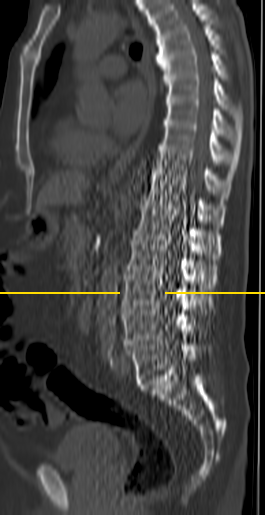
Sagittal CT along the spine; the yellow line, broken over the vertebra, marks the level of the next picture.
The line crosses the L3 vertebral body.
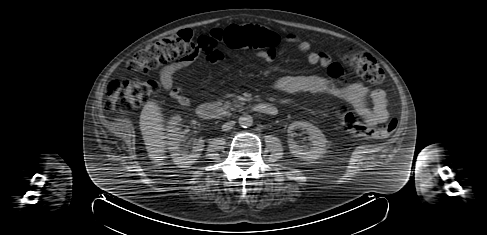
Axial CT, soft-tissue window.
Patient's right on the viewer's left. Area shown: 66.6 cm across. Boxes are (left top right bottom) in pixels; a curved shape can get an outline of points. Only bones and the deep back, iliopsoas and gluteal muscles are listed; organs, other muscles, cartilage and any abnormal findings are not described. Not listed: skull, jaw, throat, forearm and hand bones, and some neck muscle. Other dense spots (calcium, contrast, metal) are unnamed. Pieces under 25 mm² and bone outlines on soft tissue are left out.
Part of L2 at (232 171 238 177). L3 vertebra at outline 245,133 252,134 259,139 260,159 268,168 259,169 256,174 251,171 247,173 243,193 243,178 236,170 228,177 221,168 209,170 206,168 224,162 229,155 233,139. Left deep back muscles: (249 172 295 209). Right deep back muscles: (194 175 239 210). The left psoas is at (265 136 281 162). Right psoas: (207 138 225 160).